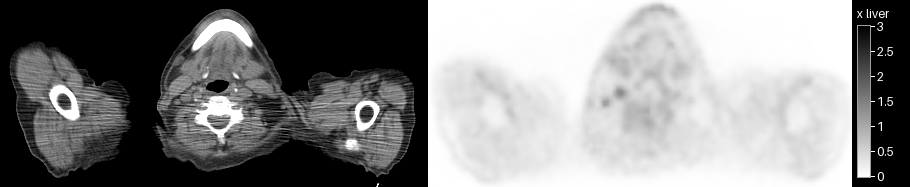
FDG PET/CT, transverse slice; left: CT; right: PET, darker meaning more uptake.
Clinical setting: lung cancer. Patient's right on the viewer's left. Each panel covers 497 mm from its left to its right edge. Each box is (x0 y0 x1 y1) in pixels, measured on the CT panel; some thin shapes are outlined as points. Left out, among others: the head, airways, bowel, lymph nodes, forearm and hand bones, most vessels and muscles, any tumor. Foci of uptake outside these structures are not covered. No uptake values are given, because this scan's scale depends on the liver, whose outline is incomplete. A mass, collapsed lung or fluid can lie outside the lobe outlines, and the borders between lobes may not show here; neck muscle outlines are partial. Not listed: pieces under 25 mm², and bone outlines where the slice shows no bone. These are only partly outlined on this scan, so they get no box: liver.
Level of the middle cervical spine.
| Structure | Location |
|---|---|
| left deep back muscles (part) | (229 131 242 145) |
| right deep back muscles (part) | (193 134 208 146) |
| left humerus | (355 100 378 130) |
| right humerus | (50 85 78 119) |
| left scapula | (347 140 356 147) |
| cervical vertebrae (parts of two levels) | (212 96 225 100) and outline 225,99 235,103 230,108 234,111 240,109 242,119 229,126 221,142 215,132 195,119 197,110 207,109 203,104 |